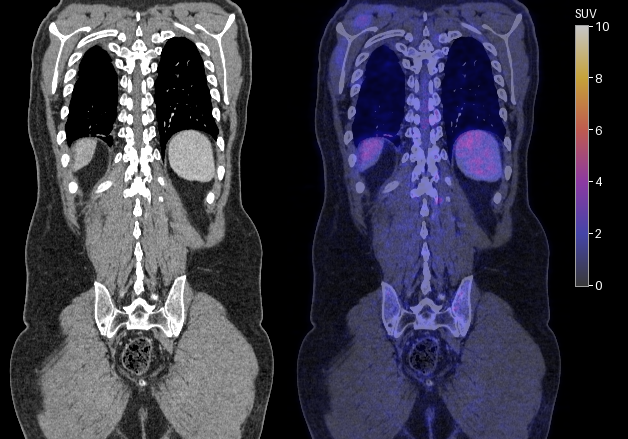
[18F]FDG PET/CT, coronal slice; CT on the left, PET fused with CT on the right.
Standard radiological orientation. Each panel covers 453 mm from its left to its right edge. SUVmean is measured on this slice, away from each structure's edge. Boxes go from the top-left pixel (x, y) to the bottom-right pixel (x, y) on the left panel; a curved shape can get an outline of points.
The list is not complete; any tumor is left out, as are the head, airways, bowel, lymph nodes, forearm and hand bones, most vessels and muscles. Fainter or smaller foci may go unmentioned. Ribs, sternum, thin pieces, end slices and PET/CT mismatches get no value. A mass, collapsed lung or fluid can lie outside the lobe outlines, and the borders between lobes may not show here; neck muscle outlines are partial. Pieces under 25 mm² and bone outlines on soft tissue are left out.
The plane lies in the back part of the trunk.
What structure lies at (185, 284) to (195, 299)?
Left gluteus medius.
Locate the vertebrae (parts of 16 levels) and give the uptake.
At (136, 12) to (139, 20) and (136, 26) to (140, 35) and (118, 32) to (125, 40) and (151, 32) to (159, 42) and (132, 39) to (145, 50) and (118, 47) to (156, 63) and (123, 62) to (133, 72) and (141, 62) to (149, 74) and (127, 81) to (131, 91) and (141, 81) to (145, 93) and (126, 98) to (131, 110) and (141, 98) to (145, 110) and (127, 114) to (131, 123) and (141, 114) to (147, 125) and (124, 127) to (133, 151) and (143, 129) to (147, 143) and (139, 146) to (152, 173) and (123, 148) to (137, 172) and (124, 167) to (131, 179) and (129, 167) to (151, 196) and (146, 188) to (149, 201) and (123, 189) to (128, 196) and (134, 199) to (140, 214) and (134, 221) to (140, 238) and (134, 242) to (142, 259) and (135, 262) to (143, 278) and (134, 280) to (143, 293); SUVmean 1.5.
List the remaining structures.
Liver: (73, 137) to (96, 169); SUVmean 2.8
Left scapula: outline (230, 14) (233, 14) (233, 20) (220, 37) (225, 70) (226, 103) (224, 101) (224, 71) (217, 39) (196, 25) (203, 27) (210, 34) (217, 34) (224, 28)
Right upper lobe: (78, 45) to (110, 71)
Right ribs: outline (104, 30) (115, 30) (116, 33) (115, 35) (101, 35) (77, 46) (85, 36) and (109, 43) to (119, 54) and (68, 53) to (80, 65) and (115, 59) to (122, 68) and (65, 69) to (74, 81) and (121, 76) to (126, 86) and (64, 84) to (72, 95) and (120, 93) to (125, 104) and (61, 107) to (67, 118) and (118, 109) to (125, 121) and (118, 128) to (124, 136) and (57, 131) to (64, 143) and (115, 153) to (121, 161) and (62, 154) to (67, 166) and (97, 180) to (110, 191) and (68, 182) to (76, 192)
Spleen: (168, 130) to (214, 181); SUVmean 2.6
Left ribs: (174, 23) to (192, 33) and (160, 30) to (173, 41) and (196, 43) to (208, 54) and (154, 46) to (160, 54) and (205, 61) to (213, 71) and (151, 62) to (156, 71) and (207, 75) to (216, 85) and (146, 76) to (152, 88) and (210, 89) to (219, 100) and (146, 91) to (152, 104) and (212, 107) to (219, 120) and (147, 109) to (153, 121) and (149, 126) to (154, 138) and (217, 137) to (222, 149) and (153, 149) to (159, 158) and (218, 165) to (223, 179) and (158, 177) to (162, 183) and (207, 193) to (213, 202)
Left upper lobe: outline (174, 36) (183, 36) (187, 38) (194, 43) (198, 52) (176, 41) (168, 40)
Right deep back muscles: (90, 182) to (133, 301) and (115, 15) to (135, 45) and (115, 169) to (119, 177); SUVmean 1.1
Left ilium: (164, 275) to (185, 334); SUVmean 1.9
Left gluteus maximus: (155, 293) to (252, 438); SUVmean 0.7
Right gluteus maximus: (46, 290) to (126, 438); SUVmean 0.7
Left deep back muscles: (141, 182) to (183, 290) and (141, 13) to (159, 45); SUVmean 1.0
Sacrum and coccyx: (106, 298) to (171, 336) and (139, 380) to (144, 385); SUVmean 1.2
Right scapula: outline (51, 22) (55, 24) (56, 29) (62, 34) (70, 34) (81, 27) (88, 28) (88, 30) (75, 31) (63, 42) (56, 66) (57, 75) (53, 92) (52, 79) (59, 53) (60, 39) (50, 31)
Right ilium: (94, 281) to (112, 332); SUVmean 1.6
Left lower lobe: (154, 41) to (218, 154); SUVmean 1.0
Right lower lobe: (65, 62) to (116, 144); SUVmean 1.1